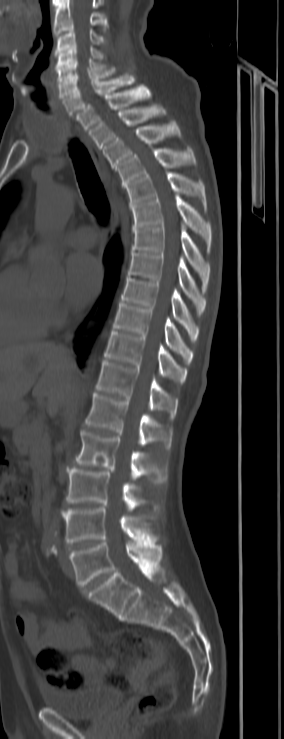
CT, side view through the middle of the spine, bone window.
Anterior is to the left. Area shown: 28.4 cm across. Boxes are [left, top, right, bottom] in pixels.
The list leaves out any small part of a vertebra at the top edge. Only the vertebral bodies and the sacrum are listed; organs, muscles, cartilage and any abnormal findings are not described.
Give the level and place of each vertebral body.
Vertebral levels from the top down:
- C2: [54, 0, 73, 36] (cut by the top edge)
- C3: [58, 34, 75, 50]
- C4: [58, 51, 76, 64]
- C5: [58, 65, 75, 80]
- C6: [59, 79, 76, 95]
- C7: [64, 94, 83, 111]
- T1: [78, 109, 98, 127]
- T2: [91, 125, 112, 144]
- T3: [103, 141, 127, 164]
- T4: [118, 158, 142, 182]
- T5: [126, 178, 154, 201]
- T6: [132, 202, 162, 226]
- T7: [135, 228, 164, 252]
- T8: [130, 253, 163, 280]
- T9: [123, 280, 158, 305]
- T10: [115, 306, 151, 333]
- T11: [106, 333, 144, 364]
- T12: [98, 362, 137, 395]
- L1: [88, 396, 127, 431]
- L2: [78, 433, 118, 465]
- L3: [68, 469, 108, 502]
- L4: [65, 509, 105, 541]
- L5: [71, 545, 112, 583]
- Sacrum and coccyx: [88, 570, 212, 713]